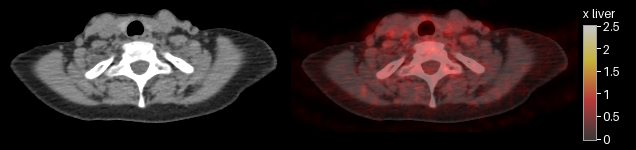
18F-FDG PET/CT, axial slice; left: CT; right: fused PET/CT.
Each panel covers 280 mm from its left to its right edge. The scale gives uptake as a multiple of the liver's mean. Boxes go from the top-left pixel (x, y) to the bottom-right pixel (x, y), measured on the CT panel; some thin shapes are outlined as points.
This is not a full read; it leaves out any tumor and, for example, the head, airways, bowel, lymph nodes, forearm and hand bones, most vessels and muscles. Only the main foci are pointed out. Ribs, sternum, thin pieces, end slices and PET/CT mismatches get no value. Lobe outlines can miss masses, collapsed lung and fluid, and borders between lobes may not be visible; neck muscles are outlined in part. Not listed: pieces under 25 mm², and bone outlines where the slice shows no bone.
Lower neck and top of the chest.
| Structure | Location | Uptake |
|---|---|---|
| left thyroid lobe | (142, 21) to (152, 31) | - |
| right thyroid lobe | (118, 19) to (130, 32) | - |
| left deep back muscles | (149, 76) to (175, 100) | mean uptake 0.3 times the liver's |
| right deep back muscles | (106, 79) to (135, 100) | mean uptake 0.4 times the liver's |
| vertebrae (parts of two levels) | (123, 42) to (152, 55) and outline (150, 51) (154, 51) (158, 61) (168, 64) (171, 72) (153, 73) (146, 79) (142, 90) (138, 82) (126, 73) (112, 77) (106, 75) (112, 65) (123, 60) (123, 54) (135, 59) (128, 64) (133, 74) (145, 74) (150, 62) (144, 58) and (140, 98) to (143, 106) | mean uptake 0.7 times the liver's |
| right rib | (86, 58) to (112, 78) | - |
| left rib | (164, 53) to (192, 72) | - |